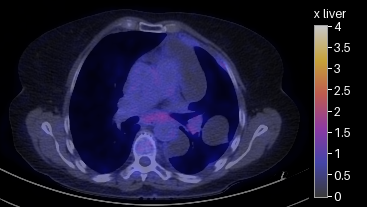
[18F]FDG PET/CT, axial slice; fused image.
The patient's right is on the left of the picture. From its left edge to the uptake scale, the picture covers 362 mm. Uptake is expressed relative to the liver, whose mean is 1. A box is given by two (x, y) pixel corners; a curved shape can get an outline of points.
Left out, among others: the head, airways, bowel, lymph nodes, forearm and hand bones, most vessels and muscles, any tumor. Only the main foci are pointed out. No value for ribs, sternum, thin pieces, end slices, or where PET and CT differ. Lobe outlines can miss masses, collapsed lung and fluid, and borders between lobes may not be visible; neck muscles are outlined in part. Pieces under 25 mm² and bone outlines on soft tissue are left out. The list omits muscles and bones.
Thoracic level.
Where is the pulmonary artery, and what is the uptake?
Outline (159, 60) (167, 60) (176, 68) (176, 85) (172, 94) (141, 112) (120, 117) (118, 111) (122, 107) (153, 85) (156, 79) (155, 66); mean uptake 0.8 times the liver's.
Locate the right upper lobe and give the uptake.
At (70, 31)-(165, 138); mean uptake 0.2 times the liver's.
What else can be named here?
Left lower lobe: (171, 134)-(209, 172); mean uptake 0.4 times the liver's
Aorta: (154, 119)-(188, 153) and (129, 64)-(153, 86); mean uptake 0.7 times the liver's
Right lower lobe: (73, 121)-(138, 172); mean uptake 0.3 times the liver's
Left upper lobe: (190, 48)-(238, 141) and (209, 143)-(227, 162); mean uptake 0.3 times the liver's